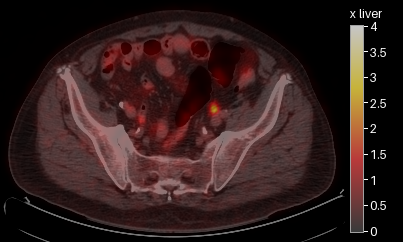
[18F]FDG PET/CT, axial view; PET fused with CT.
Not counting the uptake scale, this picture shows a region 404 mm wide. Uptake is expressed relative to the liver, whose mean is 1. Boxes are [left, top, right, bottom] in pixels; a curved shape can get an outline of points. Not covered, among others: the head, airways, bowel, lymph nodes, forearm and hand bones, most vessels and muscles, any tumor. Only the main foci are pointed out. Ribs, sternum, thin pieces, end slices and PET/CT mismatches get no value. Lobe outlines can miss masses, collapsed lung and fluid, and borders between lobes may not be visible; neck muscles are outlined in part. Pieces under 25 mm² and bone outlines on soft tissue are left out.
Pelvis.
Structures:
- Left iliac artery: [220, 110, 226, 116]
- Right iliac artery: [120, 102, 127, 108]
- Left iliac vein: [210, 114, 220, 126]
- Right iliac vein: [125, 107, 135, 118]
- Left deep back muscles: [178, 196, 200, 206]
- Right deep back muscles: [135, 193, 164, 205]; mean uptake 0.3 times the liver's
- Left gluteus maximus: [215, 171, 299, 206]; mean uptake 0.3 times the liver's
- Right gluteus maximus: outline 43,161 113,188 128,204 123,207 114,206 56,182 44,171; mean uptake 0.3 times the liver's
- Left gluteus medius: [237, 99, 310, 180]; mean uptake 0.3 times the liver's
- Right gluteus medius: [38, 89, 101, 174]; mean uptake 0.3 times the liver's
- Left gluteus minimus: outline 285,87 293,88 297,94 289,116 273,137 256,145 257,140 275,123; mean uptake 0.3 times the liver's
- Right gluteus minimus: outline 57,82 63,85 69,111 88,138 88,146 69,130 61,116 55,96; mean uptake 0.4 times the liver's
- Left iliopsoas: outline 273,77 277,80 276,85 260,116 244,129 230,130 226,124 229,111 244,103 251,106; mean uptake 0.3 times the liver's
- Right iliopsoas: [78, 79, 116, 125]; mean uptake 0.3 times the liver's
- Left ilium: outline 283,75 289,77 289,82 283,88 274,124 250,145 232,176 216,190 212,162 222,145 222,134 238,132 254,124 265,111; mean uptake 0.4 times the liver's
- Right ilium: outline 63,67 69,69 88,113 101,125 117,129 115,139 123,157 126,182 122,188 107,173 92,140 73,117 66,83 58,73; mean uptake 0.5 times the liver's
- Sacrum: [117, 130, 221, 194]; mean uptake 0.5 times the liver's
There is also increased uptake at [211, 106, 216, 111] (peak uptake 2.6 times the liver's mean), outside the named organs.